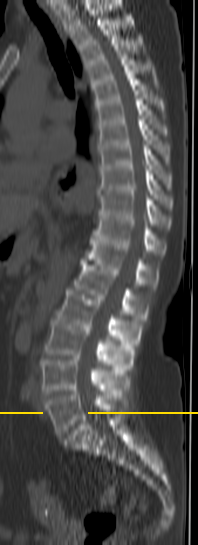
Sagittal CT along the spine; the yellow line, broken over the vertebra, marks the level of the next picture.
The line runs through the body of L5.
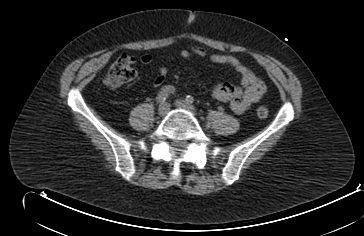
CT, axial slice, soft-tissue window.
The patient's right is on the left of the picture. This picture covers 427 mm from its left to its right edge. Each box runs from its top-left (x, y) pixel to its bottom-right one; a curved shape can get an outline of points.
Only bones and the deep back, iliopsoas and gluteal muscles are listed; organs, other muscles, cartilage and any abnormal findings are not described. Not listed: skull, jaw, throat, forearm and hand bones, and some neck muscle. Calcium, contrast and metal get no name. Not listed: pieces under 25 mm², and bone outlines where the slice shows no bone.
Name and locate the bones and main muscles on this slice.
[{"structure": "L5 vertebra", "location": "(156, 110) to (207, 144) and (183, 149) to (199, 166) and (156, 147) to (169, 160) and (175, 160) to (180, 172)"}, {"structure": "left ilium", "location": "outline (286, 103) (290, 103) (292, 107) (292, 118) (255, 147) (244, 160) (238, 177) (231, 183) (226, 183) (222, 175) (230, 154) (264, 132)"}, {"structure": "right ilium", "location": "outline (72, 89) (78, 90) (86, 107) (104, 127) (128, 143) (134, 169) (128, 179) (116, 169) (115, 154) (107, 139) (68, 103)"}, {"structure": "sacrum", "location": "(192, 145) to (205, 163) and (153, 145) to (161, 153) and (139, 142) to (144, 148) and (213, 148) to (218, 154)"}, {"structure": "left deep back muscles", "location": "(181, 168) to (219, 194)"}, {"structure": "right deep back muscles", "location": "(137, 159) to (170, 188)"}, {"structure": "left gluteus medius", "location": "outline (281, 130) (282, 136) (279, 142) (259, 160) (246, 167) (245, 163) (249, 156) (270, 136)"}, {"structure": "right gluteus medius", "location": "outline (75, 114) (88, 121) (105, 139) (113, 155) (111, 162) (75, 123)"}, {"structure": "left psoas", "location": "(206, 111) to (237, 134)"}, {"structure": "right psoas", "location": "(129, 104) to (154, 130)"}]